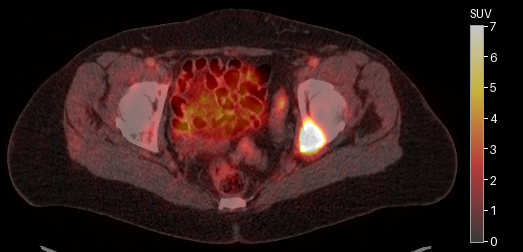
FDG PET/CT, axial slice; PET fused with CT.
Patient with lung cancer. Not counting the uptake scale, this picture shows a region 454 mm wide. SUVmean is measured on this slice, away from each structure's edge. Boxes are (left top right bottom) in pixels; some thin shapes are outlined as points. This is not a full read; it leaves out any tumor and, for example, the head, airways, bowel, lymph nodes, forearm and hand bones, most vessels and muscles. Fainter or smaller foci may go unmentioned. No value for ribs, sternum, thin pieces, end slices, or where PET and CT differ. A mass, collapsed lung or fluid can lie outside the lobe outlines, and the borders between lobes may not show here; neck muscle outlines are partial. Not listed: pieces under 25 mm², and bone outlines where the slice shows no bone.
Pelvis.
Left external iliac or femoral artery: (311 58 319 66). Right external iliac or femoral artery at (146 58 153 65). The left external iliac or femoral vein is at (297 65 310 78). Right external iliac or femoral vein at (155 64 167 77). Left gluteus maximus outline 388,139 396,142 397,155 379,169 345,175 285,200 261,201 269,184 304,165 345,148 377,144: mean SUV 0.5. Right gluteus maximus outline 74,138 103,142 130,151 132,155 163,168 178,181 196,187 207,199 207,204 192,207 175,203 130,181 97,174 72,155: mean SUV 0.6. Left gluteus medius, (357 88 393 143), mean SUV 0.8. Right gluteus medius (64 78 99 140): mean SUV 0.9. Left gluteus minimus: outline 365,79 373,85 373,94 367,112 356,129 351,132 349,125 363,98. Right gluteus minimus outline 97,82 100,84 100,101 113,118 119,135 106,126 92,106 92,90: mean SUV 0.8. Left iliopsoas muscle (311 56 353 80): mean SUV 0.9. The right iliopsoas muscle is at (111 55 154 80), mean SUV 1.0. Left iliac bone and acetabulum (297 79 344 150): mean SUV 1.1 away from the focus. Right iliac bone and acetabulum (118 82 168 150): mean SUV 1.1. The coccyx or lowest sacrum is at (220 198 245 207). The left femur is at (311 91 346 125), mean SUV 0.9. Right femur (118 94 148 123): mean SUV 0.6.
Focal uptake at the edge of the left pelvic bone, at (299 119 325 154): peak above the display maximum of SUV 7.